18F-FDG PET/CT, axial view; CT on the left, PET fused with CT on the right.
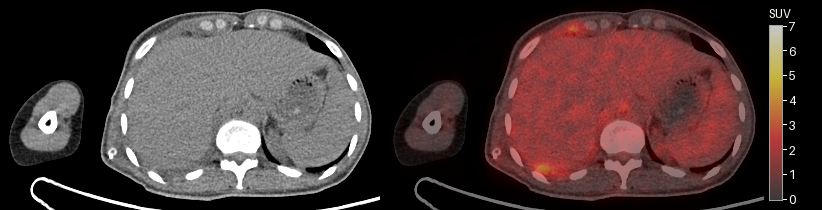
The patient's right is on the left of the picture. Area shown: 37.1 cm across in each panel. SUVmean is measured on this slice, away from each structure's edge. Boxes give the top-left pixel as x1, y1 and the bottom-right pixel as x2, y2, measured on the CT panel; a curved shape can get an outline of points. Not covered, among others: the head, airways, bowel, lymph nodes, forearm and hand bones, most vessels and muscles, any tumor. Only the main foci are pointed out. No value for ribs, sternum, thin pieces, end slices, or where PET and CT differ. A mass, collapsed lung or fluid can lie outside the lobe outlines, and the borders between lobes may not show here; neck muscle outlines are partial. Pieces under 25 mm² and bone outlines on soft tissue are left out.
Lower chest and upper abdomen.
On this slice:
Liver: x1=129 y1=31 x2=322 y2=166; SUVmean about 1.7
Left lower lobe: x1=308 y1=165 x2=329 y2=172 and x1=262 y1=142 x2=275 y2=159 and x1=334 y1=150 x2=347 y2=163 and x1=325 y1=50 x2=333 y2=56
Left upper lobe: x1=308 y1=34 x2=327 y2=52
Spleen: x1=280 y1=73 x2=352 y2=166; SUVmean about 1.6, similar to the liver
Stomach: x1=265 y1=73 x2=324 y2=130; SUVmean about 0.7, below the liver
Aorta: x1=243 y1=102 x2=264 y2=122; SUVmean about 1.3, below the liver
Left deep back muscles: x1=245 y1=170 x2=292 y2=189; SUVmean about 0.5
Right deep back muscles: x1=196 y1=171 x2=235 y2=189; SUVmean about 0.6
Right humerus: x1=39 y1=111 x2=56 y2=133; SUVmean about 0.3
Vertebra: x1=217 y1=122 x2=260 y2=152 and outline 252,161 256,161 256,166 249,167 243,173 240,187 237,187 237,175 233,171 221,167 221,162 228,162 229,164 233,162 239,167 244,162
Right ribs: x1=136 y1=39 x2=153 y2=58 and x1=125 y1=79 x2=131 y2=98 and x1=122 y1=114 x2=125 y2=133 and x1=126 y1=148 x2=138 y2=166 and x1=186 y1=170 x2=202 y2=179 and x1=149 y1=173 x2=164 y2=183
Left ribs: x1=326 y1=42 x2=341 y2=56 and x1=348 y1=76 x2=356 y2=90 and x1=356 y1=103 x2=359 y2=121 and x1=348 y1=136 x2=356 y2=155 and x1=277 y1=167 x2=300 y2=176 and x1=319 y1=168 x2=333 y2=178